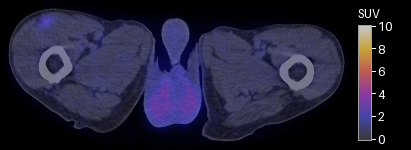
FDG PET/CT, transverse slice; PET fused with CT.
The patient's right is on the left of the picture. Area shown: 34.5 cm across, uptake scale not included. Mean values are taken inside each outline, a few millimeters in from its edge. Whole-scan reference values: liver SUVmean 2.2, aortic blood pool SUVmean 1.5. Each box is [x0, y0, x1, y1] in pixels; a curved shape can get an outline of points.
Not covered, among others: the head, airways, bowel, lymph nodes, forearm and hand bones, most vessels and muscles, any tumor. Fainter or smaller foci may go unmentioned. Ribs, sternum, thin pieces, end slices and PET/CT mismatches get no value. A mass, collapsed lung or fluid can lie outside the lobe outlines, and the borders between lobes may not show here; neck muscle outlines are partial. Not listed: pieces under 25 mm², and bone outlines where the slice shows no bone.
Level of the upper thighs, below the pelvic bones.
Left gluteus maximus, [232, 94, 287, 122], SUVmean 0.5. The right gluteus maximus is at [60, 86, 103, 115], SUVmean 0.6. The left femur is at [279, 54, 313, 90], SUVmean 0.5. Right femur [39, 45, 72, 82]: SUVmean 0.6.